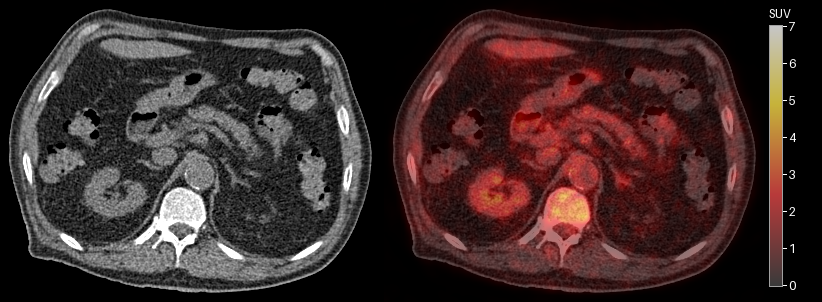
18F-FDG PET/CT, transverse slice; left: CT; right: fused PET/CT.
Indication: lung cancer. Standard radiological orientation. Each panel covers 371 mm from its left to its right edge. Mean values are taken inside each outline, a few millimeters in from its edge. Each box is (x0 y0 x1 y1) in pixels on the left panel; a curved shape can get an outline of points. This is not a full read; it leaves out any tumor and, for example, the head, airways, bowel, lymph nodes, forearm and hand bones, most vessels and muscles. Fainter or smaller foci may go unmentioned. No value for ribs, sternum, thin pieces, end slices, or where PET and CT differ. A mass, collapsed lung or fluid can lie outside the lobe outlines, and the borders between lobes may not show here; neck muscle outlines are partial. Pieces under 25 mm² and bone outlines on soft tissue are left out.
The slice passes through the abdomen.
Left adrenal gland: (225 164 248 186). Right adrenal gland: (140 160 161 169). The right kidney is at (85 167 145 217), SUVmean about 2.5. Liver (100 38 190 57) and (29 137 37 162): SUVmean about 2.1. The pancreas is at outline 202,104 245,124 261,154 249,157 231,130 222,128 216,120 185,128 182,118 188,109, SUVmean about 2.0. The stomach is at (139 69 214 109), SUVmean about 1.7. Aorta, (185 158 213 189), SUVmean about 2.0. Inferior vena cava (152 147 176 165): SUVmean about 2.1. Portal and splenic vein, (146 129 179 146) and (202 124 231 146), SUVmean about 2.1. Left deep back muscles (183 246 261 277): SUVmean about 0.8. The right deep back muscles are at (106 244 173 270), SUVmean about 0.9. Vertebra, (159 187 205 266), SUVmean about 3.1 away from the focus. The right ribs are at (38 72 56 99) and (23 152 30 180) and (134 218 158 243) and (58 234 81 250). Left ribs: (337 106 348 133) and (343 163 351 188) and (292 241 322 259) and (219 244 242 259).
A focus of increased uptake lies in the spine, at (195 214 202 218); peak SUV 4.5 in this picture.